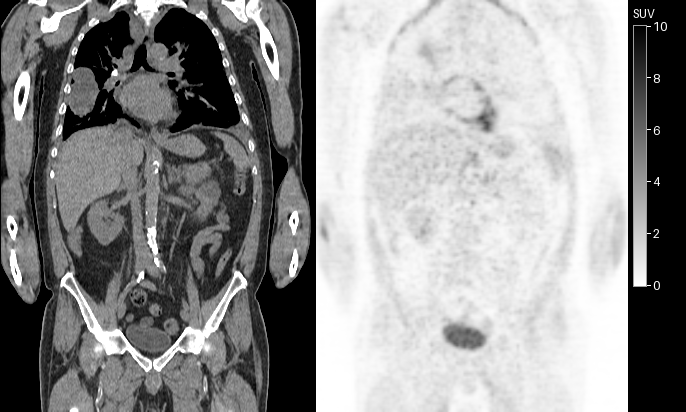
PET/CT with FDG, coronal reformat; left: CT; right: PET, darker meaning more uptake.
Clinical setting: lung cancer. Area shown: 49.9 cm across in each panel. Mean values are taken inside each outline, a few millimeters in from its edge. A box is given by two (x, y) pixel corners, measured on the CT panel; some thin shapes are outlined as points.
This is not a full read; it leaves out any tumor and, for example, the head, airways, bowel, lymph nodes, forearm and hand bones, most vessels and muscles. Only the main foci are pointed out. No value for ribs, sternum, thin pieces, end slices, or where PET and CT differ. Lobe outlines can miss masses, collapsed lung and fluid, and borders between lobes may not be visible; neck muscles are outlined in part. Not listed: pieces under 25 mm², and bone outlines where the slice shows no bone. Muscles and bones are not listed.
The plane lies in the middle of the trunk.
| Structure | Location | Uptake |
|---|---|---|
| left adrenal | (168, 167)-(180, 183) | - |
| right adrenal | (117, 182)-(125, 190) | - |
| bladder | (126, 326)-(170, 351) | SUV up to 6.6 here |
| left kidney | (178, 184)-(219, 222) | mean SUV 1.2 |
| right kidney | (86, 199)-(123, 244) | mean SUV 1.8 |
| liver | (55, 127)-(126, 231) and (132, 140)-(142, 164) | mean SUV 1.6 |
| lower lobe of the left lung | (169, 69)-(238, 132) | mean SUV 0.8 |
| lower lobe of the right lung | (63, 88)-(139, 138) | mean SUV 1.0 |
| middle lobe of the right lung | (96, 79)-(104, 89) | - |
| upper lobe of the left lung | (155, 9)-(222, 80) and (171, 82)-(175, 85) | mean SUV 0.9 |
| upper lobe of the right lung | (74, 11)-(129, 78) | mean SUV 0.7 |
| pancreas | (181, 165)-(210, 181) | mean SUV 1.2 |
| spleen | (213, 131)-(248, 168) | mean SUV 2.1 |
| stomach with its contents | (157, 135)-(204, 156) | mean SUV 1.9 |
| left atrium | (122, 79)-(168, 117) | mean SUV 1.4 |
| aorta | (144, 154)-(158, 233) and (151, 43)-(167, 59) | mean SUV 1.3 |
| left iliac artery | (154, 249)-(166, 272) and (181, 298)-(187, 308) | - |
| right iliac artery | outline (140, 273) (142, 273) (142, 278) (126, 292) (123, 301) (119, 304) (119, 296) (124, 287) (126, 287) (127, 283) (129, 283) (132, 279) (137, 279) | - |
| left iliac vein | (145, 255)-(159, 276) | mean SUV 1.3 |
| left external iliac vein | (180, 307)-(187, 319) | - |
| right common iliac vein | (134, 257)-(145, 274) | mean SUV 1.3 |
| right iliac vein | (117, 302)-(126, 317) | - |
| IVC | outline (120, 127) (128, 127) (131, 138) (134, 140) (131, 154) (135, 161) (134, 190) (140, 206) (140, 229) (145, 243) (142, 252) (135, 252) (134, 248) (131, 202) (127, 196) (127, 187) (124, 184) (121, 173) (122, 161) (127, 154) (127, 150) (122, 145) (122, 142) (115, 138) (115, 131) | mean SUV 1.5 |
| portal or splenic vein | (200, 163)-(206, 166) | - |
| pulmonary artery | (158, 58)-(180, 70) and (112, 75)-(123, 80) | mean SUV 0.9 |
Focal uptake at the edge of a left rib, at (180, 0)-(183, 6): SUV up to 4.0 here. Focal uptake in the lower neck or upper chest, left of the midline, next to the upper lobe of the left lung and a left rib, at (205, 19)-(209, 25): SUV up to 3.4 here. There is a focus of increased uptake in the lower neck, right of the midline, next to a right rib (SUV up to 3.2 here), at (113, 0)-(115, 3). There is a focus of increased uptake in the chest, right of the midline, next to the upper lobe of the right lung (SUV up to 3.1 here), at (84, 26)-(87, 33). There is a focus of increased uptake in the right lung field, in or next to the upper lobe of the right lung (SUV up to 3.1 here), at (104, 45)-(115, 61). A focus of increased uptake lies in the lower neck or upper chest, right of the midline, next to a right rib, at (108, 9)-(112, 14); SUV up to 2.9 here.